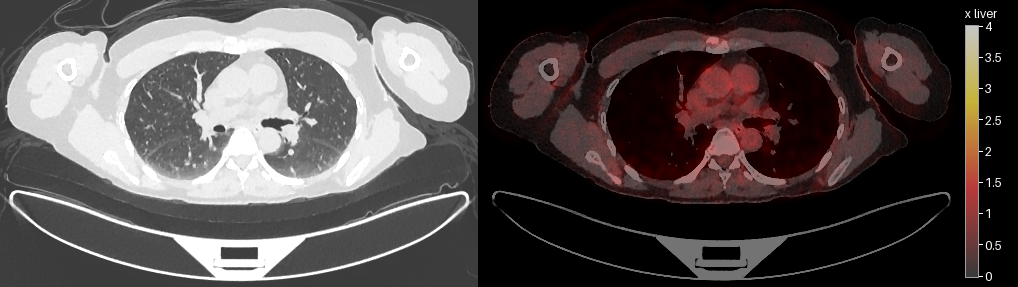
FDG PET/CT, transverse slice (lung window); left: CT; right: fused PET/CT.
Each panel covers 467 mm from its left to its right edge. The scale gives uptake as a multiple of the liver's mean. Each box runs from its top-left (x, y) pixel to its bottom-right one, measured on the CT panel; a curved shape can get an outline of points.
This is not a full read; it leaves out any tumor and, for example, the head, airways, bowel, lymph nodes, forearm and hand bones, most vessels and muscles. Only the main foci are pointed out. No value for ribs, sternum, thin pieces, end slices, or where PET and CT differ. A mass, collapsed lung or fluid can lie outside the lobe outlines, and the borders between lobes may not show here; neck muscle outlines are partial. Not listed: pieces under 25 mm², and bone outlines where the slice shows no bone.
Thoracic level.
| Structure | Location | Uptake |
|---|---|---|
| left lower lobe | (264, 135) to (344, 177) | mean uptake 0.3 times the liver's |
| right lower lobe | (141, 129) to (232, 179) | mean uptake 0.3 times the liver's |
| left upper lobe | (267, 46) to (357, 150) | mean uptake 0.2 times the liver's |
| right upper lobe | (124, 51) to (238, 156) | mean uptake 0.2 times the liver's |
| aorta | (218, 68) to (249, 98) and (259, 129) to (280, 151) | mean uptake 0.9 times the liver's |
| pulmonary artery | (249, 66) to (276, 94) and (204, 103) to (243, 123) and (291, 129) to (297, 139) | mean uptake 0.9 times the liver's |
| left deep back muscles | (247, 174) to (277, 191) | mean uptake 0.5 times the liver's |
| right deep back muscles | (209, 174) to (239, 191) | mean uptake 0.4 times the liver's |
| left humerus | (401, 46) to (421, 70) | mean uptake 0.3 times the liver's |
| right humerus | (56, 57) to (75, 81) | mean uptake 0.2 times the liver's |
| left scapula | (347, 160) to (367, 184) | - |
| right scapula | (104, 151) to (138, 184) | - |
| sternum | (221, 38) to (248, 53) | - |
| vertebrae (parts of two levels) | (226, 127) to (257, 154) and (247, 157) to (257, 168) and (227, 160) to (237, 168) and (237, 172) to (248, 183) and (261, 172) to (270, 179) | - |
| right ribs | (124, 80) to (136, 96) and (120, 112) to (123, 129) and (124, 140) to (133, 156) and (189, 150) to (228, 183) and (143, 166) to (159, 182) | - |
| left ribs | (332, 63) to (347, 79) and (357, 97) to (362, 112) and (355, 124) to (360, 137) and (334, 152) to (348, 171) and outline (259, 152) (275, 172) (302, 182) (290, 184) (273, 179) (258, 162) (256, 157) | - |